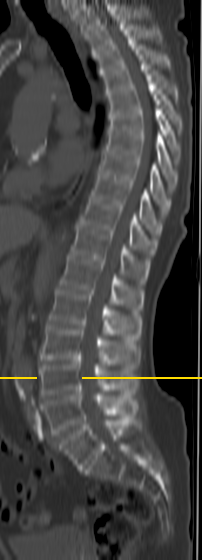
Sagittal CT along the spine; the yellow line, broken over the vertebra, marks the level of the next picture.
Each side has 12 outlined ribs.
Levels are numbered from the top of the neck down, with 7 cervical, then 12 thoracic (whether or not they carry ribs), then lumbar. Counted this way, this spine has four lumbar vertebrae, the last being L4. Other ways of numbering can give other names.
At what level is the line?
The slice is at L3.
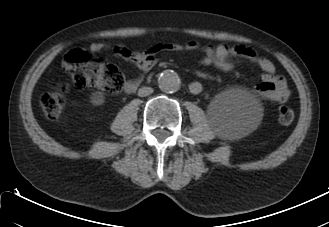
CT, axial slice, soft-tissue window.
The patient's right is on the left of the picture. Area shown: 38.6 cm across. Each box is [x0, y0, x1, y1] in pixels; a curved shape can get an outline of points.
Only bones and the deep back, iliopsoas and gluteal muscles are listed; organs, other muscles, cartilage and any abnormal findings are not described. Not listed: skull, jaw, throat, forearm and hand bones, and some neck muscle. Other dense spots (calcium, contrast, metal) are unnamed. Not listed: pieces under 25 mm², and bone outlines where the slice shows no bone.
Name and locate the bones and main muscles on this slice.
[{"structure": "L3", "location": "outline 159,96 165,96 178,104 179,133 193,142 179,143 176,140 174,144 165,147 160,178 156,147 145,139 135,138 144,128 147,102"}, {"structure": "left paraspinal muscles", "location": "[166, 149, 204, 187]"}, {"structure": "right paraspinal muscles", "location": "[115, 147, 155, 184]"}, {"structure": "left psoas muscle", "location": "[186, 104, 211, 142]"}, {"structure": "right psoas muscle", "location": "[114, 101, 137, 136]"}]